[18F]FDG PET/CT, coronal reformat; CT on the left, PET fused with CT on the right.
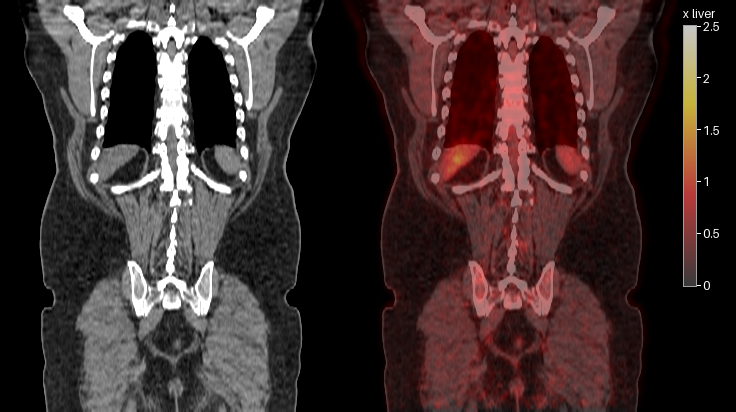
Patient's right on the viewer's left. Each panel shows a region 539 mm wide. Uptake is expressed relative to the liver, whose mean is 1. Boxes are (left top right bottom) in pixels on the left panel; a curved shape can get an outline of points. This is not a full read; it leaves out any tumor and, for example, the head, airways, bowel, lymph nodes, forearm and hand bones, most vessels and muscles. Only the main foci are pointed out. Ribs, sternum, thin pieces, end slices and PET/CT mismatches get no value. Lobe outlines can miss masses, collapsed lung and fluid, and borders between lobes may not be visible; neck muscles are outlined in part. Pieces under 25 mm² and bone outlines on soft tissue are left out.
The plane lies in the back part of the trunk.
[{"structure": "liver", "location": "(98 147 138 180)", "uptake": "here 1.0 times the whole liver's mean"}, {"structure": "left lower lobe", "location": "(188 47 234 152)", "uptake": "mean uptake 0.4 times the liver's"}, {"structure": "right lower lobe", "location": "(104 56 155 152)", "uptake": "mean uptake 0.5 times the liver's"}, {"structure": "left upper lobe", "location": "(195 37 221 55)"}, {"structure": "right upper lobe", "location": "(116 31 153 65)", "uptake": "mean uptake 0.4 times the liver's"}, {"structure": "spleen", "location": "(215 147 239 174)", "uptake": "mean uptake 0.8 times the liver's"}, {"structure": "left deep back muscles", "location": "(178 184 227 271) and (175 0 194 27)", "uptake": "mean uptake 0.3 times the liver's"}, {"structure": "right deep back muscles", "location": "(124 190 168 277) and (147 0 167 27)", "uptake": "mean uptake 0.3 times the liver's"}, {"structure": "left gluteus maximus", "location": "(205 275 268 411)", "uptake": "mean uptake 0.3 times the liver's"}, {"structure": "right gluteus maximus", "location": "(80 278 136 411)", "uptake": "mean uptake 0.3 times the liver's"}, {"structure": "right gluteus medius", "location": "(119 268 128 292)"}, {"structure": "left ilium", "location": "(195 262 213 314)", "uptake": "mean uptake 0.6 times the liver's"}, {"structure": "right ilium", "location": "(128 262 145 314)", "uptake": "mean uptake 0.7 times the liver's"}, {"structure": "sacrum", "location": "(144 278 199 314)", "uptake": "mean uptake 0.6 times the liver's"}, {"structure": "left scapula", "location": "outline 259,6 272,9 273,15 247,47 251,84 251,105 250,108 247,108 246,100 249,96 250,78 245,50 239,43 234,43 233,40 226,40 226,37 231,34 232,37 238,37 239,41 240,37 245,37 253,25 256,24", "uptake": "mean uptake 0.3 times the liver's"}, {"structure": "right scapula", "location": "outline 65,6 79,6 79,8 80,9 82,9 82,11 83,12 83,24 85,25 85,27 86,28 88,28 88,30 90,31 90,33 91,34 94,34 94,36 95,37 105,37 106,36 106,34 109,34 110,33 110,31 112,31 111,36 109,36 108,37 108,40 104,40 103,41 103,43 99,43 98,44 98,46 96,47 95,52 93,56 93,61 92,62 92,74 91,75 91,80 92,81 92,90 93,91 93,96 94,97 94,108 95,109 94,114 92,114 92,112 91,111 91,100 92,99 92,87 91,86 91,62 92,61 92,44 91,43 87,43 87,41 85,40 85,37 84,36 82,36 82,34 80,33 80,31 79,30 78,25 77,24 74,24 74,22 72,21 72,19 71,18 68,18 68,16 67,15 65,15 65,12 64,11", "uptake": "mean uptake 0.4 times the liver's"}, {"structure": "vertebrae (parts of 17 levels)", "location": "(170 3 173 11) and (168 16 174 24) and (148 22 194 36) and (161 37 167 46) and (175 37 183 46) and (162 53 180 68) and (162 69 181 83) and (162 84 183 99) and (162 100 182 111) and (160 112 181 127) and (161 128 166 139) and (175 128 180 136) and (177 140 185 158) and (160 144 166 158) and (162 159 172 189) and (177 159 187 186) and (186 181 191 193) and (160 184 163 189) and (170 190 179 205) and (171 209 176 221) and (170 225 174 239) and (167 243 174 258) and (166 259 173 271)", "uptake": "mean uptake 0.7 times the liver's"}, {"structure": "right ribs", "location": "(127 22 144 27) and (114 34 123 43) and (153 37 159 43) and (157 50 162 61) and (108 53 114 61) and (103 72 109 80) and (102 91 108 99) and (101 106 106 118) and (157 109 159 118) and (97 125 102 136) and (155 125 159 133) and (153 144 159 152) and (92 147 97 158) and (139 172 159 183) and (91 175 97 183) and (111 184 126 193)"}, {"structure": "left ribs", "location": "(185 37 195 43) and (216 37 227 46) and (181 50 186 61) and (226 56 233 65) and (181 62 184 74) and (230 75 237 86) and (182 78 185 86) and (235 94 241 105) and (184 97 186 102) and (237 109 243 121) and (183 109 187 121) and (182 125 188 133) and (237 128 244 139) and (186 144 193 152) and (241 147 247 158) and (190 165 203 177) and (241 172 244 180) and (205 178 229 193)"}]